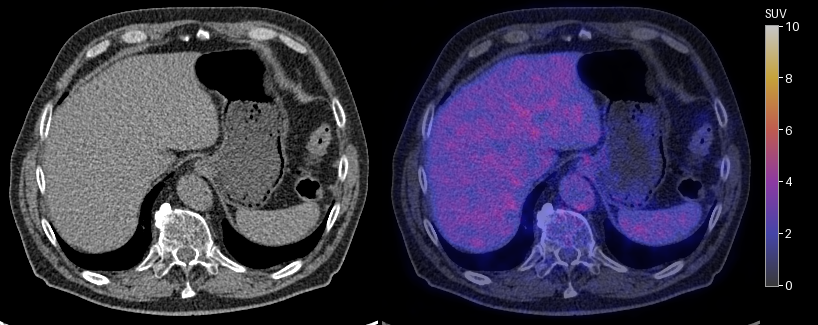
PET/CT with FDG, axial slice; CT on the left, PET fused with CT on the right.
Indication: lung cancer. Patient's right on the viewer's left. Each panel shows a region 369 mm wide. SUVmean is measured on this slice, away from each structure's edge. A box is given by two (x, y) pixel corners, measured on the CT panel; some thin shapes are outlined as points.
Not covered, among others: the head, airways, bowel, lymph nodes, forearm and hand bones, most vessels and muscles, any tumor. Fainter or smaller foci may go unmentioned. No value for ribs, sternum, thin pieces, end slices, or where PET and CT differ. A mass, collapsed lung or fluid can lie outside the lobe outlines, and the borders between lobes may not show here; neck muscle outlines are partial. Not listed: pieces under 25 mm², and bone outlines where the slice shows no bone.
Lower chest and upper abdomen.
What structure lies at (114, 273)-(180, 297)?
Right deep back muscles, SUVmean about 0.8.
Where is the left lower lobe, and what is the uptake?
Outline (325, 221) (317, 243) (309, 252) (266, 267) (248, 266) (237, 260) (225, 244) (222, 226) (226, 222) (237, 235) (257, 247) (280, 248) (304, 241); SUVmean about 0.7.
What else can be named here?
Vertebrae (parts of two levels): (154, 208)-(216, 277) and (182, 284)-(193, 297); SUVmean about 2.0
Left deep back muscles: (196, 270)-(258, 294); SUVmean about 0.7
Aorta: (176, 175)-(212, 209); SUVmean about 2.4
Spleen: (236, 201)-(320, 246); SUVmean about 2.5
Liver: (44, 51)-(218, 252); SUVmean about 2.8
Left ribs: (333, 99)-(344, 126) and (339, 155)-(347, 178) and (327, 204)-(338, 229) and (212, 248)-(246, 271) and (273, 261)-(301, 277)
Inferior vena cava: (145, 155)-(170, 178); SUVmean about 2.6
Right ribs: (40, 104)-(52, 135) and (36, 165)-(44, 190) and (42, 218)-(55, 243) and (136, 246)-(159, 271) and (82, 272)-(107, 283)
Right lower lobe: outline (159, 184) (160, 189) (150, 204) (150, 238) (140, 260) (132, 266) (88, 269) (74, 263) (65, 254) (59, 239) (80, 255) (106, 255) (120, 250) (136, 234) (142, 205); SUVmean about 0.8
Stomach: (193, 47)-(289, 204); SUVmean about 0.8